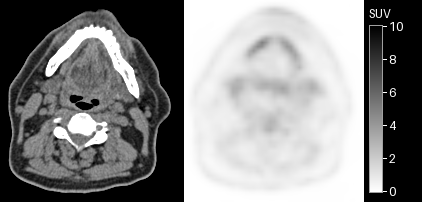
18F-FDG PET/CT, transverse slice; CT on the left, PET in inverted gray scale on the right.
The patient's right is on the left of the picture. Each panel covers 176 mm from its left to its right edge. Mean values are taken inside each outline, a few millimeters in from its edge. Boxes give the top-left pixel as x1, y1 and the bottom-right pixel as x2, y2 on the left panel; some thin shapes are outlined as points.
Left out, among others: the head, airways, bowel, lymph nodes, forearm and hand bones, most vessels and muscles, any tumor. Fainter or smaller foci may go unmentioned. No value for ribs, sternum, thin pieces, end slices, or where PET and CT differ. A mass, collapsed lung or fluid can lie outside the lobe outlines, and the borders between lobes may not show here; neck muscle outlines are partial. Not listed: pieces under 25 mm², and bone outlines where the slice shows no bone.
Level of the middle cervical spine.
On this slice:
Cervical vertebra: x1=70 y1=112 x2=106 y2=150 and x1=55 y1=129 x2=72 y2=144; SUVmean 2.4
There is a focus of increased uptake at the level of the middle of the neck, over 4 cm in front of the spine, near the midline (peak SUV 4.8 in this picture), at x1=64 y1=37 x2=87 y2=56. Focal uptake at the level of the middle of the neck, over 4 cm in front of the spine, at x1=95 y1=38 x2=114 y2=61: peak SUV 3.9 in this picture. A focus of increased uptake lies at the level of the middle of the neck, near the midline, in front of the spine, at x1=73 y1=81 x2=105 y2=94; peak SUV 3.6 in this picture. There is a focus of increased uptake at the level of the middle of the neck, right of the midline, in front of the spine (peak SUV 3.1 in this picture), at x1=47 y1=79 x2=58 y2=95. A focus of increased uptake lies at the level of the middle of the neck, far left of the midline, at x1=123 y1=82 x2=132 y2=91; peak SUV 3.0 in this picture.